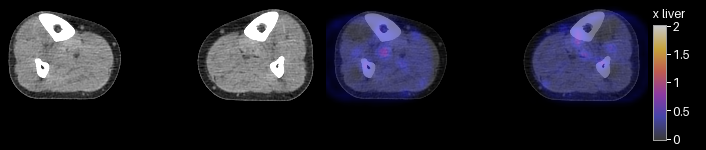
[18F]FDG PET/CT, axial slice; CT on the left, PET fused with CT on the right.
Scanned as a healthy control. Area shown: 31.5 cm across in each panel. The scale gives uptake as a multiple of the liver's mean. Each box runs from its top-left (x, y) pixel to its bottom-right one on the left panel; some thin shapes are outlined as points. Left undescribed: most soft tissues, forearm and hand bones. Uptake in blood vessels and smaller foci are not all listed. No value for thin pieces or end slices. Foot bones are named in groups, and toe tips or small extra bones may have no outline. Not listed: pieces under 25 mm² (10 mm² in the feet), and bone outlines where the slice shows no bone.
Lower legs.
[{"structure": "left fibula", "location": "(270, 56) to (284, 77)"}, {"structure": "right fibula", "location": "(35, 58) to (48, 77)"}, {"structure": "left tibia", "location": "(244, 11) to (278, 41)", "uptake": "mean uptake 0.3 times the liver's"}, {"structure": "right tibia", "location": "(39, 13) to (74, 41)", "uptake": "mean uptake 0.3 times the liver's"}]